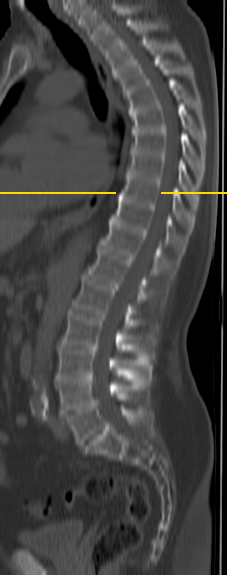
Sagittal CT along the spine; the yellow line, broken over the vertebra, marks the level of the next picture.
The line crosses the T9 vertebral body.
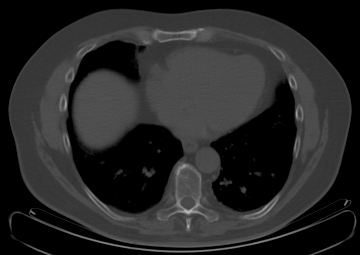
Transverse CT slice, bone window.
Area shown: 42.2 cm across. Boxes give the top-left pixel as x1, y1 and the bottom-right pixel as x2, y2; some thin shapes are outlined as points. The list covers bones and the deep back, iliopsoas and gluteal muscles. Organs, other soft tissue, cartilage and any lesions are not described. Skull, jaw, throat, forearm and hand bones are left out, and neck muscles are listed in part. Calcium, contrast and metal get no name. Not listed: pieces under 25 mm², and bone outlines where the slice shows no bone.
The part of T8 is at x1=186 y1=218 x2=190 y2=228. The T9 vertebra is at outline 183,165 190,166 200,175 199,203 217,216 215,220 209,221 196,212 176,212 165,220 158,218 159,213 176,203 176,173. Left rib 5 at x1=270 y1=48 x2=285 y2=60. Left rib 6: x1=289 y1=76 x2=296 y2=90. The left rib 7 is at x1=296 y1=105 x2=302 y2=121. Left rib 8 at x1=294 y1=137 x2=299 y2=158. Left rib 9 at outline 277,195 279,196 276,202 262,216 253,219 240,218 258,212. The right rib 5 is at x1=76 y1=46 x2=93 y2=57. Right rib 6: x1=65 y1=69 x2=73 y2=83. Right rib 7 at x1=59 y1=96 x2=66 y2=112. The right rib 8 is at x1=63 y1=134 x2=69 y2=152. The right rib 9 is at outline 85,188 114,214 132,219 119,220 111,217 93,201. The sternum is at x1=156 y1=30 x2=195 y2=42. Left paraspinal muscles: x1=193 y1=218 x2=228 y2=233. Right paraspinal muscles: x1=148 y1=217 x2=183 y2=232.